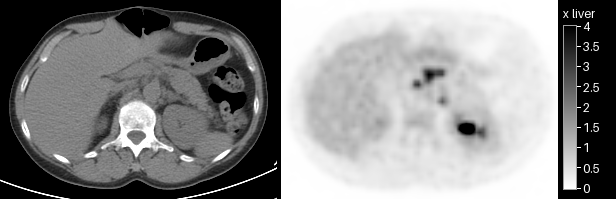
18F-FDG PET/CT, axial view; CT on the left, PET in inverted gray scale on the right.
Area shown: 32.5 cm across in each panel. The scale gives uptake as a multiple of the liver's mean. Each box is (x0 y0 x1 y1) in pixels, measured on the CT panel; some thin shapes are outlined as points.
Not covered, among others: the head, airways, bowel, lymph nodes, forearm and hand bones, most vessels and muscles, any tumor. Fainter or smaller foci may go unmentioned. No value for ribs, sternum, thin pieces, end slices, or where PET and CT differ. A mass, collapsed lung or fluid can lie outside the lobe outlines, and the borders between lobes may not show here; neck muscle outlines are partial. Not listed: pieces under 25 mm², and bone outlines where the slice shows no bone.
Abdominal level.
| Structure | Location | Uptake |
|---|---|---|
| left adrenal | (167 91 181 101) | - |
| right adrenal | (107 93 115 98) | - |
| left kidney | (164 104 206 147) | about 2.0 x liver |
| right kidney | (100 119 105 127) | - |
| liver | (25 21 170 157) | mean uptake on this slice 1.0 times the whole liver's mean |
| pancreas | outline 144,62 160,62 165,66 183,69 195,77 206,95 206,103 213,116 208,116 206,111 190,103 179,92 179,87 167,75 164,66 141,65 | about 0.7 x liver |
| spleen | (196 132 232 157) | about 0.8 x liver |
| stomach with its contents | (179 37 229 72) | about 0.3 x liver |
| aorta | (143 82 160 101) | about 0.9 x liver |
| IVC | (111 82 125 92) | - |
| portal or splenic vein | (125 67 139 75) and (171 81 178 92) | - |
| left paraspinal muscles | (141 151 195 180) | about 0.4 x liver |
| right paraspinal muscles | (76 151 131 179) | about 0.4 x liver |
| right psoas muscle | (112 121 116 132) | - |
| vertebra | outline 130,103 141,103 153,112 152,133 159,142 172,150 162,147 153,150 144,146 135,155 128,145 117,149 113,144 102,147 120,135 120,112 | about 1.1 x liver |
| right ribs | (21 77 27 90) and (22 121 29 138) and (85 152 96 157) and (55 155 68 162) | - |
| left ribs | (254 98 258 112) and (213 150 229 161) and (180 155 192 161) | - |
Increased uptake in or close to the left kidney lies at (159 98 163 103) and (175 121 204 137); highest among them: peak above the display maximum of 4 x liver.
There is increased uptake at (142 68 163 83) and (132 80 140 87) (brightest of these: peak above the display maximum of 4 x liver).